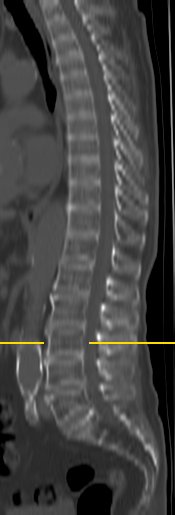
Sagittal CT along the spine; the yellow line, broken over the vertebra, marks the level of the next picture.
The line crosses the L3 vertebral body.
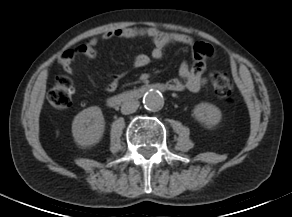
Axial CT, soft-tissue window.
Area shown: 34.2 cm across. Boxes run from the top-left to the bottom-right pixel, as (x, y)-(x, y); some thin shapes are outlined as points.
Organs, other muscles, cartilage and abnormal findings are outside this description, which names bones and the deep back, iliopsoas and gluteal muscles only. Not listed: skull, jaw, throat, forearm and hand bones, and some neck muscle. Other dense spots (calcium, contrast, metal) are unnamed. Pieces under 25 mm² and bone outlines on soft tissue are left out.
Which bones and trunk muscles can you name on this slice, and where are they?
| Structure | Location |
|---|---|
| L3 | outline (137, 117) (157, 119) (165, 130) (167, 150) (188, 160) (167, 161) (161, 156) (158, 162) (153, 162) (149, 171) (149, 192) (145, 191) (144, 167) (140, 163) (137, 164) (130, 158) (110, 164) (127, 153) (127, 128) |
| left paraspinal muscles | (153, 164)-(207, 195) |
| right paraspinal muscles | (90, 167)-(142, 195) |
| left psoas muscle | (171, 122)-(191, 151) |
| right psoas muscle | (110, 120)-(123, 151) |